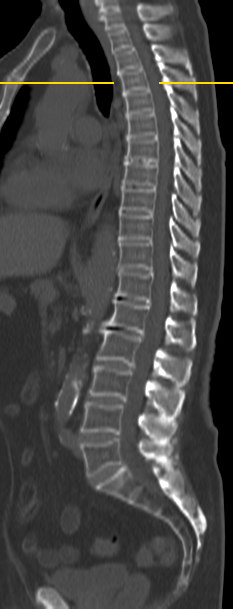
Sagittal CT along the spine; the yellow line, broken over the vertebra, marks the level of the next picture.
The line runs through the body of T4.
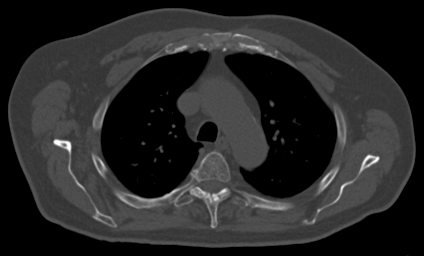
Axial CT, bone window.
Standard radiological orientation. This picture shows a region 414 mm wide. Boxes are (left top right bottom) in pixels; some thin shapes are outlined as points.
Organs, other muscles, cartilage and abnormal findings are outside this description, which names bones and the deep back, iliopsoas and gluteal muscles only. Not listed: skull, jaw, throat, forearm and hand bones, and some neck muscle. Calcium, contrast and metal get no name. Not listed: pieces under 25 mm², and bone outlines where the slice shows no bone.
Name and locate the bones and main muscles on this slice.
| Structure | Location |
|---|---|
| T4 vertebra | (197 152 230 181) and outline 228,192 230,195 220,201 216,207 216,226 213,228 205,201 193,193 202,193 212,198 |
| part of T5 | (174 195 192 206) and (189 187 208 194) and (234 198 247 206) and (213 188 228 195) |
| left 2nd rib | (268 50 296 67) |
| left 3rd rib | (334 107 345 149) |
| left 4th rib | (316 167 338 195) |
| left 5th rib | (242 192 290 209) |
| right 2nd rib | (140 44 175 67) |
| right 3rd rib | (92 101 107 129) |
| right 4th rib | (92 155 105 178) |
| right 5th rib | outline 192,174 192,185 173,203 166,201 165,204 148,208 136,208 116,194 121,192 145,199 161,198 188,183 |
| sternum | (205 32 236 49) |
| left scapula | outline 369,154 378,156 379,159 347,185 339,199 323,208 313,222 302,224 305,219 311,220 317,209 336,198 340,186 357,175 363,159 |
| right scapula | outline 55,139 67,140 70,142 70,169 72,173 77,181 84,188 97,209 101,213 111,217 115,223 115,226 111,226 102,222 93,216 94,207 89,197 76,184 68,171 68,153 64,149 53,143 |
| left deep back muscles | (219 201 250 223) |
| right deep back muscles | (176 201 207 223) |